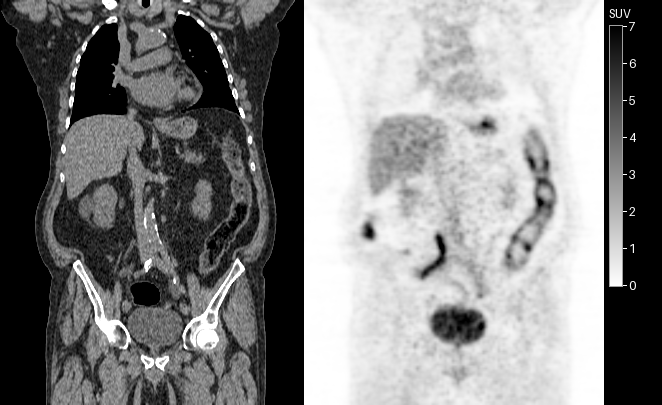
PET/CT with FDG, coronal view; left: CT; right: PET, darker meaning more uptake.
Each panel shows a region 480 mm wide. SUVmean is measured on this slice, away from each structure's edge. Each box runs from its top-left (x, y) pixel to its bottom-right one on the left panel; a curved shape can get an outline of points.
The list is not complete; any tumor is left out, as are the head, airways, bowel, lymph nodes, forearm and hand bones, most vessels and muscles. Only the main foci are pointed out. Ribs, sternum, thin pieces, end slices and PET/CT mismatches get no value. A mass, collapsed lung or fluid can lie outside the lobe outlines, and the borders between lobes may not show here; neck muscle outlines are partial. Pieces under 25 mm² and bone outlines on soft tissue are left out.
The plane lies in the middle of the trunk.
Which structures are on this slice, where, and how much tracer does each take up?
[{"structure": "urinary bladder", "location": "(128, 309) to (180, 346)", "uptake": "peak above SUV 7, the top of the scale"}, {"structure": "left kidney", "location": "(192, 180) to (210, 216)"}, {"structure": "right kidney", "location": "(92, 184) to (116, 226)", "uptake": "SUVmean 1.9"}, {"structure": "liver", "location": "(65, 114) to (129, 198) and (135, 124) to (144, 149)", "uptake": "SUVmean 2.8"}, {"structure": "left lower lobe", "location": "(192, 103) to (207, 108)"}, {"structure": "right lower lobe", "location": "outline (123, 94) (125, 102) (122, 107) (124, 111) (122, 113) (93, 113) (76, 119) (70, 125) (73, 107) (81, 107) (91, 103) (106, 103) (107, 101) (118, 99)", "uptake": "SUVmean 0.4"}, {"structure": "right middle lobe", "location": "(73, 77) to (123, 106)", "uptake": "SUVmean 0.6"}, {"structure": "left upper lobe", "location": "(174, 15) to (236, 110)", "uptake": "SUVmean 0.5"}, {"structure": "right upper lobe", "location": "(75, 24) to (118, 87)", "uptake": "SUVmean 0.5"}, {"structure": "pancreas", "location": "(184, 150) to (204, 162)", "uptake": "SUVmean 1.2"}, {"structure": "stomach", "location": "(157, 116) to (196, 138)", "uptake": "SUVmean 3.2; in or next to it: peak SUV 6.9 in this picture"}, {"structure": "left thyroid lobe", "location": "(145, 0) to (160, 18)", "uptake": "SUVmean 1.4"}, {"structure": "right thyroid lobe", "location": "(130, 0) to (144, 16)", "uptake": "SUVmean 1.0"}, {"structure": "myocardium", "location": "(178, 84) to (193, 100)"}, {"structure": "left atrium", "location": "(133, 71) to (177, 106)", "uptake": "SUVmean 2.0"}, {"structure": "aorta", "location": "(144, 201) to (160, 245) and (135, 30) to (165, 51)", "uptake": "SUVmean 2.2"}, {"structure": "left iliac artery", "location": "outline (159, 246) (165, 247) (169, 260) (179, 277) (179, 282) (184, 291) (180, 291) (178, 285) (175, 284) (171, 266) (161, 256)"}, {"structure": "left external iliac artery", "location": "(186, 306) to (189, 310)"}, {"structure": "right iliac artery", "location": "outline (152, 247) (155, 247) (156, 254) (151, 265) (143, 273) (140, 273) (138, 276) (133, 276) (134, 272) (142, 268) (145, 261) (152, 254)"}, {"structure": "right external iliac artery", "location": "(122, 300) to (126, 305)"}, {"structure": "left iliac vein", "location": "(154, 257) to (171, 275)"}, {"structure": "left external iliac vein", "location": "(180, 304) to (188, 314)"}, {"structure": "right iliac vein", "location": "(122, 302) to (130, 312)"}, {"structure": "right common iliac vein", "location": "(140, 253) to (147, 261)"}, {"structure": "inferior vena cava", "location": "outline (129, 109) (135, 112) (133, 121) (137, 124) (134, 131) (135, 153) (142, 165) (141, 205) (147, 250) (139, 250) (137, 245) (133, 182) (127, 170) (130, 131) (123, 118)", "uptake": "SUVmean 2.0"}, {"structure": "portal and splenic vein", "location": "(178, 154) to (183, 158)"}, {"structure": "pulmonary artery", "location": "(129, 49) to (170, 70)", "uptake": "SUVmean 2.1"}, {"structure": "left gluteus medius", "location": "(235, 276) to (252, 329)", "uptake": "SUVmean 1.1"}, {"structure": "right gluteus medius", "location": "(63, 281) to (73, 320)"}, {"structure": "left gluteus minimus", "location": "(222, 285) to (237, 333)", "uptake": "SUVmean 1.1"}, {"structure": "right gluteus minimus", "location": "(75, 276) to (88, 318)", "uptake": "SUVmean 0.8"}, {"structure": "left iliopsoas", "location": "outline (229, 264) (231, 264) (230, 269) (222, 286) (213, 294) (200, 314) (192, 314) (188, 277) (195, 276) (199, 286) (206, 289) (216, 282) and (213, 341) to (228, 374)", "uptake": "SUVmean 1.0"}, {"structure": "right iliopsoas", "location": "(88, 274) to (120, 320) and (87, 341) to (99, 365)", "uptake": "SUVmean 0.9"}, {"structure": "left ilium and acetabulum", "location": "outline (236, 259) (240, 261) (243, 269) (240, 275) (231, 281) (224, 292) (217, 309) (214, 327) (203, 329) (197, 337) (195, 346) (184, 348) (181, 344) (182, 334) (188, 322) (206, 310) (211, 298) (227, 280) (227, 276)", "uptake": "SUVmean 1.1"}, {"structure": "left pubic bone", "location": "(155, 356) to (168, 370)", "uptake": "SUVmean 1.2"}, {"structure": "right ilium, acetabulum and superior pubic ramus", "location": "outline (77, 259) (81, 262) (83, 271) (99, 296) (104, 318) (107, 321) (112, 319) (119, 321) (126, 328) (130, 337) (130, 344) (126, 348) (119, 348) (111, 342) (95, 320) (94, 306) (84, 286) (84, 281) (73, 267) (73, 262)", "uptake": "SUVmean 1.1"}, {"structure": "right pubic body", "location": "(141, 354) to (152, 368)", "uptake": "SUVmean 1.2"}, {"structure": "left clavicle", "location": "(183, 0) to (189, 1)"}, {"structure": "right clavicle", "location": "(103, 0) to (115, 8)"}, {"structure": "left femur", "location": "(197, 328) to (218, 350)", "uptake": "SUVmean 0.6"}, {"structure": "right ribs", "location": "(106, 17) to (116, 23) and (92, 26) to (97, 35) and (82, 41) to (86, 51) and (76, 54) to (80, 63) and (72, 67) to (76, 76) and (70, 82) to (74, 91) and (70, 97) to (72, 106) and (65, 118) to (69, 128) and (61, 144) to (64, 153) and (60, 172) to (63, 181)"}, {"structure": "left ribs", "location": "(178, 11) to (188, 14) and (197, 21) to (203, 25) and (211, 32) to (216, 40) and (217, 45) to (221, 53) and (223, 60) to (226, 66) and (227, 75) to (231, 81) and (232, 88) to (237, 98) and (239, 109) to (243, 117) and (248, 137) to (251, 143) and (251, 161) to (254, 170)"}]
Focal uptake in the lower chest or upper abdomen, left of the midline, at (223, 156) to (231, 170): peak SUV 6.8 in this picture. A focus of increased uptake lies in the lower chest or upper abdomen, left of the midline, at (238, 159) to (243, 171); peak SUV 6.0 in this picture.
There is increased uptake outside the named organs at (232, 176) to (248, 215), (59, 223) to (69, 239), (219, 242) to (226, 250), (208, 234) to (212, 241) and (202, 253) to (206, 258) (highest among them: peak above SUV 7, the top of the scale). Uptake is also increased at (116, 234) to (141, 278) (peak above SUV 7, the top of the scale).